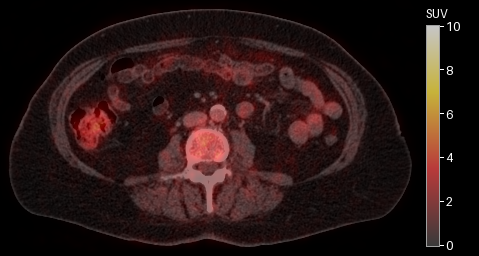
PET/CT with FDG, transverse slice; fused image.
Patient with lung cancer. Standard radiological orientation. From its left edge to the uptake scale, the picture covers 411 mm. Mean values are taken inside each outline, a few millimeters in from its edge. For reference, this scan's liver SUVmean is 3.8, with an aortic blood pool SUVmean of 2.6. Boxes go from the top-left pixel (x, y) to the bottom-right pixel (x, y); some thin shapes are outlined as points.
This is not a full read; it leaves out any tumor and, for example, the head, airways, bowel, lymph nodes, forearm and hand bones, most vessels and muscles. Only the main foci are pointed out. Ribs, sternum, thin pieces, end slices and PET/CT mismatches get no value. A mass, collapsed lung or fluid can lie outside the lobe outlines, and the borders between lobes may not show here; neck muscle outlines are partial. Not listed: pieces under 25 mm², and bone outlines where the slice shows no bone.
The slice passes through the abdomen.
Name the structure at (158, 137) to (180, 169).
Right psoas, SUVmean 1.2.
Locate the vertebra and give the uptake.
Outline (201, 129) (220, 130) (228, 143) (224, 159) (190, 164) (192, 170) (205, 177) (225, 170) (224, 179) (211, 187) (211, 211) (208, 211) (204, 183) (184, 176) (165, 179) (188, 168) (186, 141); SUVmean 3.3.
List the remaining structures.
Inferior vena cava: (183, 110) to (207, 126); SUVmean 1.9, below the liver
Left deep back muscles: (215, 178) to (276, 219); SUVmean 1.0
Left psoas: (232, 132) to (253, 166); SUVmean 1.1
Right deep back muscles: (135, 183) to (204, 219); SUVmean 1.0
Aorta: (209, 104) to (225, 120)